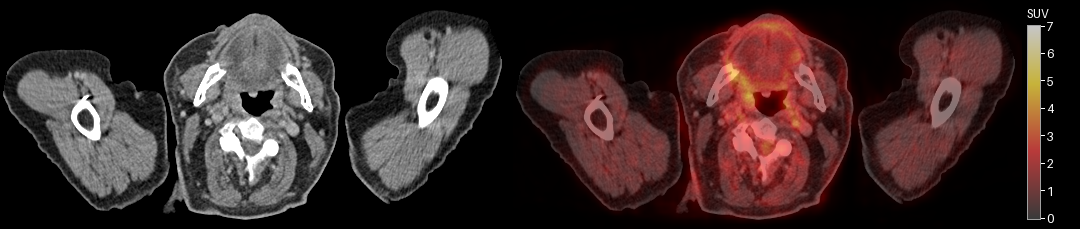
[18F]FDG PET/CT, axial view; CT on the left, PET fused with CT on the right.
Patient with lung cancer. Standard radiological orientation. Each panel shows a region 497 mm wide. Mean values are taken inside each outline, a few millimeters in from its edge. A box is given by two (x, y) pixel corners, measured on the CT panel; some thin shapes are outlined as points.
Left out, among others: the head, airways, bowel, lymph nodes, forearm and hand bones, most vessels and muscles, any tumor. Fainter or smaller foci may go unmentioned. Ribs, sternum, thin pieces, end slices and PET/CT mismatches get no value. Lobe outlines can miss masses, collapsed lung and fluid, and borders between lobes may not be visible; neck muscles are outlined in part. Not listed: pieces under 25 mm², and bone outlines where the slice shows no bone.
Level of the upper cervical spine.
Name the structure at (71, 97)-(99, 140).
Right humerus, mean SUV 1.0.
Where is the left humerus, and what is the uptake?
At (417, 76)-(447, 127); mean SUV 0.6.
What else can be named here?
Cervical vertebrae (parts of two levels): (238, 118)-(263, 137) and (220, 123)-(234, 136) and (220, 135)-(237, 150) and (228, 140)-(243, 157) and outline (268, 140) (276, 142) (277, 151) (274, 154) (266, 154) (258, 161) (253, 168) (253, 177) (249, 179) (251, 174) (246, 170) (248, 165) (246, 157) (254, 157); mean SUV 1.8